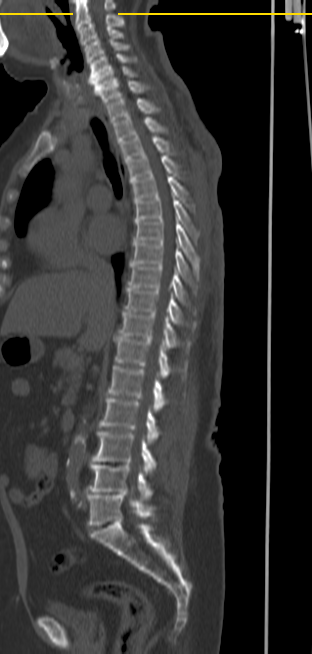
The yellow line on this side view shows where the following axial slice lies.
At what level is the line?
Level: C2.
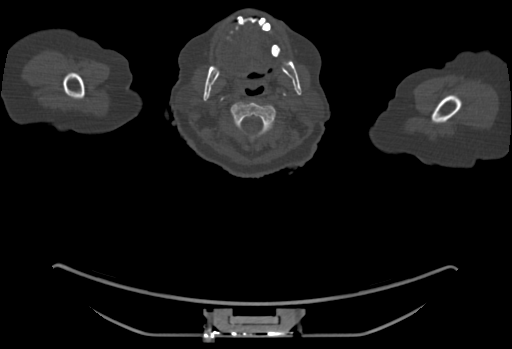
Axial CT, bone window.
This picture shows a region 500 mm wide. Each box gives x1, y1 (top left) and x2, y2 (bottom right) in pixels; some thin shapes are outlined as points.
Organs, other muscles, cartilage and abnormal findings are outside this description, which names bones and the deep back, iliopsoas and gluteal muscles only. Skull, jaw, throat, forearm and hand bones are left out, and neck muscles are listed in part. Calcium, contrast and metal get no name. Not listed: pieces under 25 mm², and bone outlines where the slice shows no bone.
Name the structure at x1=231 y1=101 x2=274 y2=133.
C2 vertebra.
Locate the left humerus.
At x1=432 y1=94 x2=462 y2=122.
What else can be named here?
Right humerus: x1=63 y1=72 x2=84 y2=98